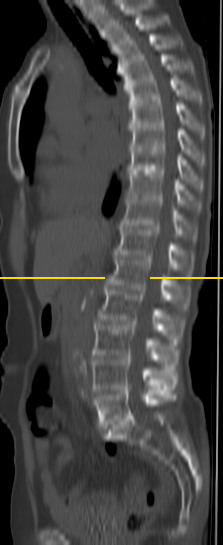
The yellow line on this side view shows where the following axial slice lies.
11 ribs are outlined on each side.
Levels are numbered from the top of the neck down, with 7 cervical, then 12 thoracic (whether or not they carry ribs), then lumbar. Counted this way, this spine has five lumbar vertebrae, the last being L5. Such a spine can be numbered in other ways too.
The slice is at L1.
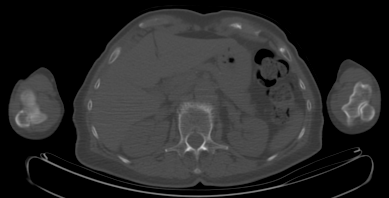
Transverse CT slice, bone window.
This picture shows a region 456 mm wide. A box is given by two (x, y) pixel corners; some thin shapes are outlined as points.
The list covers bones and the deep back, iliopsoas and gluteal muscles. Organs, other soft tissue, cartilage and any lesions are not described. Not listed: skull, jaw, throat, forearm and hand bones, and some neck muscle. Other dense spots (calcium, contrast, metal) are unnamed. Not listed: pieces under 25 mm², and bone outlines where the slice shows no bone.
L1 vertebra: (165, 102)-(227, 155). Left 7th rib: (280, 48)-(290, 60). Left 8th rib at (299, 79)-(304, 89). Left 9th rib: (307, 100)-(311, 109). Left 10th rib at (299, 128)-(304, 138). The left 11th rib is at (267, 154)-(276, 160). Right 7th rib: (109, 49)-(118, 62). The right 8th rib is at (95, 80)-(98, 88). Right 9th rib at (88, 101)-(91, 110). Right 10th rib at (92, 126)-(97, 137). The right 11th rib is at (118, 156)-(128, 162). The left humerus is at (343, 82)-(371, 124). Right humerus: (21, 94)-(46, 125). The left deep back muscles are at (202, 151)-(251, 176). Right deep back muscles at (137, 154)-(192, 177). The left psoas is at (216, 125)-(220, 137). Right psoas at (171, 130)-(174, 137).